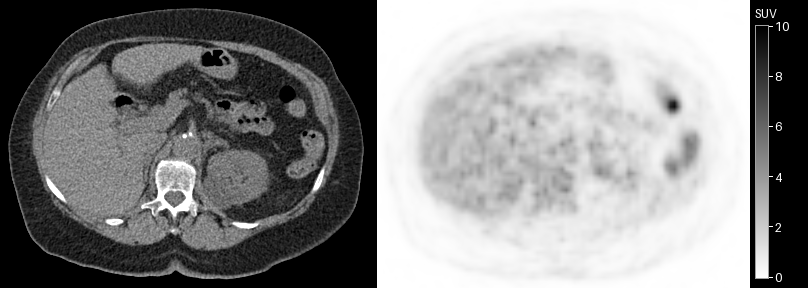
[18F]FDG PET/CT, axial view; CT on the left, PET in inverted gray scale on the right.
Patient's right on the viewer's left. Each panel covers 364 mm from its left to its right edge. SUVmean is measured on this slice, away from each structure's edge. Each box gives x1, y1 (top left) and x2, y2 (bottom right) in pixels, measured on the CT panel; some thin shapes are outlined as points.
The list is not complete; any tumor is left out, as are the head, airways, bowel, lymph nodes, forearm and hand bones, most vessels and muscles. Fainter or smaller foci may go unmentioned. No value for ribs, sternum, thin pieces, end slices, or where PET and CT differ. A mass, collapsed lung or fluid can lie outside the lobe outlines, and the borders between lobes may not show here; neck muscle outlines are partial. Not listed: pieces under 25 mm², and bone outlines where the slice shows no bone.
Abdomen.
Outlined structures:
- Left adrenal gland: x1=207 y1=134 x2=226 y2=146
- Right adrenal gland: x1=144 y1=155 x2=151 y2=176
- Left kidney: x1=207 y1=150 x2=268 y2=203; SUVmean 2.1
- Liver: x1=44 y1=64 x2=149 y2=214 and x1=112 y1=43 x2=204 y2=85; SUVmean 2.7
- Pancreas: x1=159 y1=89 x2=186 y2=109 and x1=195 y1=95 x2=212 y2=114 and x1=158 y1=121 x2=169 y2=128
- Stomach: x1=192 y1=47 x2=237 y2=79; SUVmean 2.1
- Aorta: x1=173 y1=134 x2=200 y2=157; SUVmean 2.8
- Inferior vena cava: x1=144 y1=132 x2=166 y2=153; SUVmean 2.4
- Portal and splenic vein: outline 181,100 188,101 188,105 174,119 165,120 157,128 131,133 121,128 125,120 171,109; SUVmean 2.5
- Left deep back muscles: x1=179 y1=212 x2=237 y2=246; SUVmean 0.8
- Right deep back muscles: x1=112 y1=214 x2=169 y2=242; SUVmean 0.9
- Vertebra: x1=142 y1=161 x2=197 y2=216; SUVmean 3.2
- Right ribs: x1=45 y1=175 x2=63 y2=199 and x1=105 y1=220 x2=121 y2=223
- Left ribs: x1=313 y1=167 x2=323 y2=189 and x1=233 y1=223 x2=257 y2=226
On PET there is increased uptake at x1=221 y1=168 x2=224 y2=174, in or next to the left kidney (peak SUV 4.6 in this picture).
There is increased uptake outside the named organs at x1=308 y1=138 x2=318 y2=162, x1=288 y1=96 x2=302 y2=112 and x1=290 y1=163 x2=299 y2=173 (highest among them: peak SUV 9.5 in this picture).